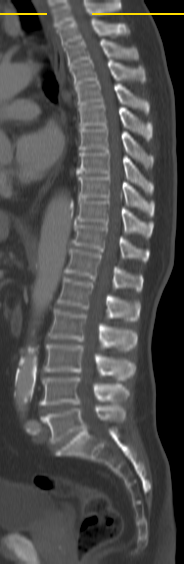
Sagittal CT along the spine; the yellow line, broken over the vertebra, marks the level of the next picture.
The line crosses the T1 vertebral body.
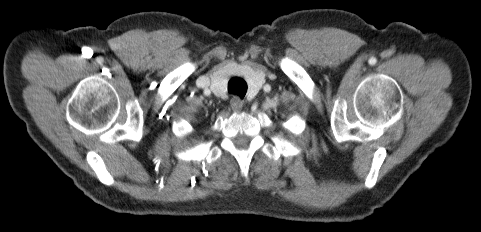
Transverse CT slice, soft-tissue window.
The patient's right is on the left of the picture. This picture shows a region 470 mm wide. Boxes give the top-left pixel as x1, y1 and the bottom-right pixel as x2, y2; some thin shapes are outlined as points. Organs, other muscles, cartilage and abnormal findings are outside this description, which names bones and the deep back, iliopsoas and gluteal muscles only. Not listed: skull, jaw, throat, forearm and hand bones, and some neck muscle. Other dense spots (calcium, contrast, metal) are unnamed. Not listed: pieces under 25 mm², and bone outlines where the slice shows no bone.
| Structure | Location |
|---|---|
| T1 vertebra | x1=223 y1=112 x2=259 y2=136 and outline 261,139 262,144 251,155 247,176 244,176 237,159 221,143 231,143 238,151 247,151 251,143 260,142 |
| part of T2 | x1=263 y1=143 x2=279 y2=159 and x1=208 y1=146 x2=220 y2=161 and x1=252 y1=137 x2=260 y2=142 |
| left 1st rib | x1=283 y1=117 x2=303 y2=133 and x1=261 y1=115 x2=271 y2=123 |
| left 2nd rib | x1=272 y1=136 x2=298 y2=155 |
| right 1st rib | x1=174 y1=120 x2=191 y2=134 |
| right 2nd rib | x1=178 y1=142 x2=211 y2=160 |
| left clavicle | x1=280 y1=57 x2=314 y2=100 |
| right clavicle | x1=158 y1=62 x2=195 y2=101 |
| left humerus | x1=353 y1=74 x2=403 y2=131 |
| right humerus | x1=66 y1=76 x2=119 y2=136 |
| left scapula | x1=331 y1=101 x2=384 y2=141 and x1=366 y1=147 x2=386 y2=186 |
| right scapula | x1=96 y1=101 x2=142 y2=143 and x1=86 y1=151 x2=112 y2=184 |
| left deep back muscles | x1=251 y1=154 x2=279 y2=182 |
| right deep back muscles | x1=209 y1=154 x2=236 y2=182 |